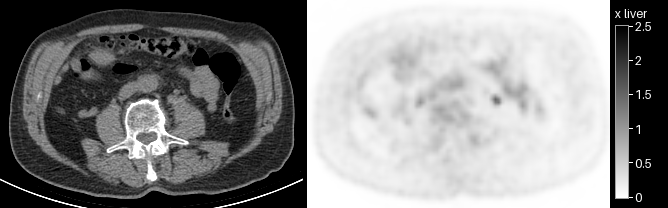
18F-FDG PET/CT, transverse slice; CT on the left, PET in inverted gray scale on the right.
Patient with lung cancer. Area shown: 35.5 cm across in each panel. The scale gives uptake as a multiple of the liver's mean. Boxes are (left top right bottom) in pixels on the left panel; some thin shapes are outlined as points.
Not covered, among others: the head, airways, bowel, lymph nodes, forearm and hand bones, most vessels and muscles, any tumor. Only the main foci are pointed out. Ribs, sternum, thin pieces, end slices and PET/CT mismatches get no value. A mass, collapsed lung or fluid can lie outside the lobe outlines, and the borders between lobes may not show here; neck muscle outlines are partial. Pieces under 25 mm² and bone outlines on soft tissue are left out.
The slice passes through the abdomen.
[{"structure": "aorta", "location": "(137 74 158 92)", "uptake": "mean uptake 0.8 times the liver's"}, {"structure": "inferior vena cava", "location": "(119 82 137 99)"}, {"structure": "left deep back muscles", "location": "(158 147 213 182)", "uptake": "mean uptake 0.2 times the liver's"}, {"structure": "right deep back muscles", "location": "(92 153 145 184)", "uptake": "mean uptake 0.3 times the liver's"}, {"structure": "left psoas", "location": "(172 98 203 137)", "uptake": "mean uptake 0.2 times the liver's"}, {"structure": "right psoas", "location": "(97 104 122 143)", "uptake": "mean uptake 0.3 times the liver's"}, {"structure": "vertebrae (parts of two levels)", "location": "outline 139,101 154,102 164,118 163,129 169,135 187,143 171,142 166,151 157,143 147,148 158,138 158,134 153,130 140,131 135,139 141,144 136,147 133,157 128,156 129,151 124,147 108,152 108,148 127,137 127,110 131,104 and (152 145 162 154) and (135 148 143 157) and (147 165 155 179)", "uptake": "mean uptake 0.6 times the liver's"}]